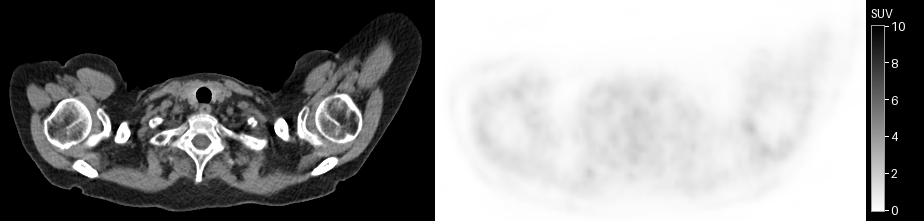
18F-FDG PET/CT, axial slice; CT on the left, PET in inverted gray scale on the right.
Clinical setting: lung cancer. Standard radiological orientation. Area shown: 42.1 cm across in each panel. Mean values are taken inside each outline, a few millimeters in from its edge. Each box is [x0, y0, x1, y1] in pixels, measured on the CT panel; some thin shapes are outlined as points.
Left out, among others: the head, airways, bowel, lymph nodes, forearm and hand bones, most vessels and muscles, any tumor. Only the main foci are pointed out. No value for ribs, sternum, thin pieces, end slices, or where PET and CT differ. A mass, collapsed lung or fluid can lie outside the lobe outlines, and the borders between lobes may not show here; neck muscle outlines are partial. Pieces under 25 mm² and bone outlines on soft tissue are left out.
Lower neck and top of the chest.
The left thyroid lobe is at [205, 83, 220, 101]. The right thyroid lobe is at [185, 83, 204, 106]. Left deep back muscles [206, 157, 230, 178]: SUVmean 1.1. Right deep back muscles, [168, 153, 193, 176], SUVmean 1.2. The left clavicle is at [275, 118, 289, 139]. The right clavicle is at [113, 123, 129, 143]. The left humerus is at [315, 93, 361, 143], SUVmean 0.6. The right humerus is at [44, 98, 91, 148], SUVmean 0.7. Left scapula, [296, 111, 326, 145] and [313, 157, 337, 174], SUVmean 1.1. The right scapula is at [83, 111, 111, 145] and [73, 160, 96, 177], SUVmean 1.0. The vertebrae (parts of two levels) are at [188, 114, 216, 126] and outline 191,125 213,127 224,144 205,162 199,181 196,180 196,161 181,147 168,144 181,137, SUVmean 1.5. Right rib: [149, 117, 161, 127] and [151, 131, 176, 144]. The left rib is at [248, 117, 256, 126] and [220, 128, 235, 136] and [239, 134, 265, 149].